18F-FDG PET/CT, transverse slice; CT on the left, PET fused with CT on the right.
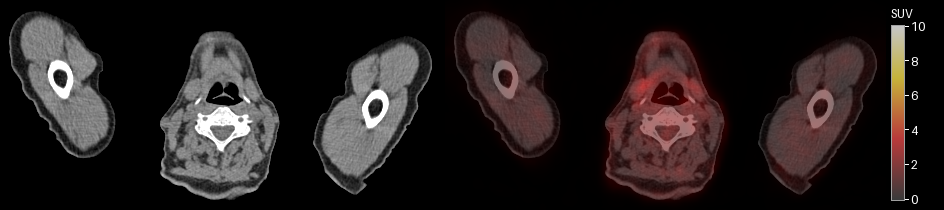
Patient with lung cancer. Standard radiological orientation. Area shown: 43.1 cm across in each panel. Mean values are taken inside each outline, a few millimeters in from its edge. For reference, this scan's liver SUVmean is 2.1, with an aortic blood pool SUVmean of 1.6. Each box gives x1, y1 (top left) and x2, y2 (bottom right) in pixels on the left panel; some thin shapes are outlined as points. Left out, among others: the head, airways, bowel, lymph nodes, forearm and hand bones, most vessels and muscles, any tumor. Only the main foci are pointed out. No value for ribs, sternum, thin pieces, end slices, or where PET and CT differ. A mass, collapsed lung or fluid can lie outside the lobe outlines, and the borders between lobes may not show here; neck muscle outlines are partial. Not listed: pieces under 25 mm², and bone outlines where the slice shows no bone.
Middle of the neck.
[{"structure": "left humerus", "location": "x1=362 y1=90 x2=387 y2=128", "uptake": "SUVmean 0.9"}, {"structure": "right humerus", "location": "x1=48 y1=60 x2=73 y2=99", "uptake": "SUVmean 0.8"}, {"structure": "cervical vertebra", "location": "x1=195 y1=108 x2=251 y2=150", "uptake": "SUVmean 1.7"}]
There is a focus of increased uptake in the middle of the neck, right of the midline, in front of the spine (peak SUV 3.6 in this picture), at x1=193 y1=81 x2=206 y2=91.